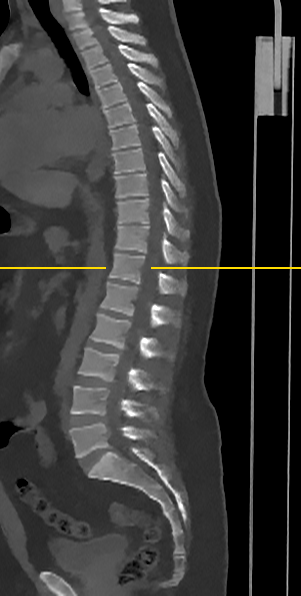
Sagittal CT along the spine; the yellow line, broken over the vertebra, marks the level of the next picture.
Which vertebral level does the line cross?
The line runs through the body of T12.
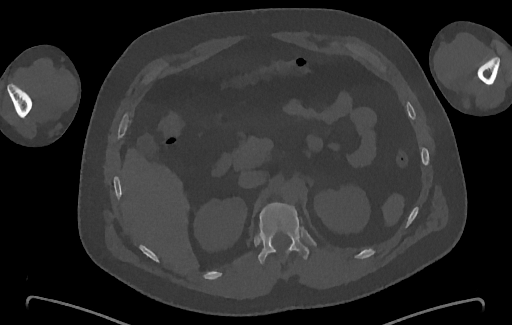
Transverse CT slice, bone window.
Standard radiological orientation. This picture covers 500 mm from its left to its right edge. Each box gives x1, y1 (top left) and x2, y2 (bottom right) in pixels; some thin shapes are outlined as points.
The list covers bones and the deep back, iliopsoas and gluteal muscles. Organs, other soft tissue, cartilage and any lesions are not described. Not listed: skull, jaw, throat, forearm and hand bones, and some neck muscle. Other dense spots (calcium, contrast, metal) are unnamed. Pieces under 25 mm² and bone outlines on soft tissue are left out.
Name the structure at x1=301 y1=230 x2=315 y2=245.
Left 12th rib.
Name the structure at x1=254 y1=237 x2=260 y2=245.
Right 12th rib.
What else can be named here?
Right 9th rib: x1=114 y1=176 x2=120 y2=198
Left 8th rib: x1=406 y1=102 x2=414 y2=118
Left 11th rib: x1=355 y1=248 x2=374 y2=258
Right humerus: x1=7 y1=83 x2=31 y2=117
Left humerus: x1=477 y1=55 x2=499 y2=85
Left 9th rib: x1=421 y1=147 x2=428 y2=164
Left deep back muscles: x1=291 y1=251 x2=359 y2=286
Right 8th rib: x1=118 y1=113 x2=128 y2=136
Right 11th rib: x1=203 y1=271 x2=221 y2=278
Left 10th rib: x1=406 y1=207 x2=417 y2=227
Right 10th rib: x1=140 y1=245 x2=159 y2=261
T12 vertebra: x1=258 y1=203 x2=309 y2=263
Right deep back muscles: x1=214 y1=258 x2=279 y2=295